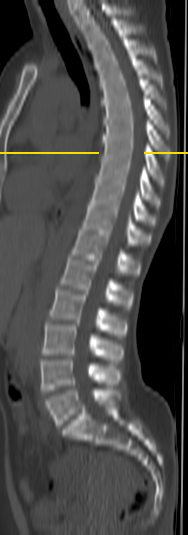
Sagittal CT along the spine; the yellow line, broken over the vertebra, marks the level of the next picture.
The slice is at T8.
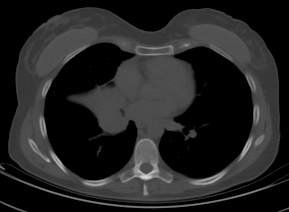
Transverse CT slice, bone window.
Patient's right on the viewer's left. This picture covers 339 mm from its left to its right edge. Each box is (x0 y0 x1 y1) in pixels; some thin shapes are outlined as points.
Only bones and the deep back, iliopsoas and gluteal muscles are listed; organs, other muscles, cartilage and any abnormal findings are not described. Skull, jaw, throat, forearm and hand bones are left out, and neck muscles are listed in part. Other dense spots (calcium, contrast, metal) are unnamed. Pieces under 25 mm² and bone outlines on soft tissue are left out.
Anatomy:
- Part of T7: (143 185 147 194)
- T8 vertebra: (120 139 172 182)
- Left 4th rib: (216 49 231 60)
- Left 5th rib: (246 75 255 92)
- Left 6th rib: (253 106 258 124)
- Left 7th rib: (238 138 251 161)
- Left 8th rib: (189 172 224 184)
- Right 4th rib: (63 47 85 63)
- Right 5th rib: (42 81 50 97)
- Right 6th rib: (39 117 46 138)
- Right 7th rib: (50 152 66 173)
- Right 8th rib: (83 179 111 185)
- Sternum: (135 46 172 55)
- Left scapula: (254 135 263 146)
- Right scapula: (28 139 49 161)
- Left deep back muscles: (148 180 182 193)
- Right deep back muscles: (114 180 140 192)